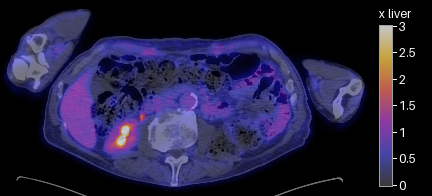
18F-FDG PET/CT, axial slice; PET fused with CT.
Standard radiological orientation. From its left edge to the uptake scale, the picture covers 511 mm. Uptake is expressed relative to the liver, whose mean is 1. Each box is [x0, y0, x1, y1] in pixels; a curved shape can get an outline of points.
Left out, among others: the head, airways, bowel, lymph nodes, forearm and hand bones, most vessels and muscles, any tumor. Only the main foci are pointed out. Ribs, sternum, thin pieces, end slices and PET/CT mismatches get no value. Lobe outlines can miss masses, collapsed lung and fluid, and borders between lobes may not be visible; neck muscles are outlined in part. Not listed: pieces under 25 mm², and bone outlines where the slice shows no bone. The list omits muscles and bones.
Abdomen.
[{"structure": "gallbladder", "location": "[90, 76, 108, 94]", "uptake": "mean uptake 0.2 times the liver's"}, {"structure": "right kidney", "location": "[104, 123, 135, 153]", "uptake": "mean uptake 1.5 times the liver's"}, {"structure": "liver", "location": "[60, 64, 96, 148]", "uptake": "mean uptake on this slice 1.0 times the whole liver's mean"}, {"structure": "aorta", "location": "[178, 94, 196, 109]", "uptake": "mean uptake 0.9 times the liver's"}, {"structure": "inferior vena cava", "location": "[156, 97, 173, 109]", "uptake": "mean uptake 0.8 times the liver's"}]
Increased uptake in or close to the right kidney lies at [116, 125, 129, 146]; peak above 3 times the liver's mean, the top of the scale.